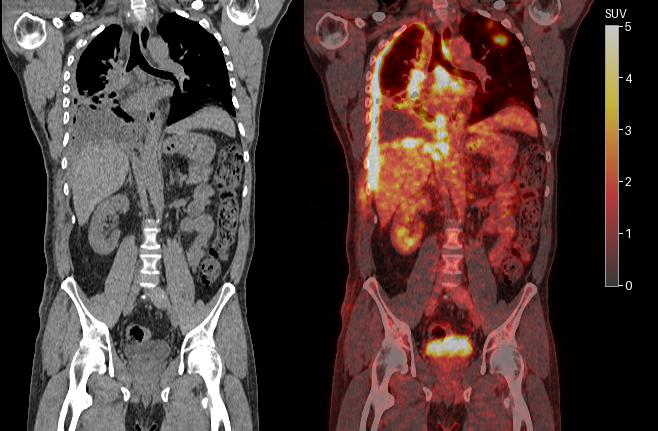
[18F]FDG PET/CT, coronal reformat; left: CT; right: fused PET/CT.
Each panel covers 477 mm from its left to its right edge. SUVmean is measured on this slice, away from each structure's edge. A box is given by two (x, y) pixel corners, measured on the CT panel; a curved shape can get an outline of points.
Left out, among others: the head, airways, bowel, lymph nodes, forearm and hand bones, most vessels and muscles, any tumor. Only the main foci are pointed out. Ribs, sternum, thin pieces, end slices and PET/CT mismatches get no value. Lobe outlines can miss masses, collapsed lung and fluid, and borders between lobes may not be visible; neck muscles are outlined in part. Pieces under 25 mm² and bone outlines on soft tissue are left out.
The plane lies in the middle of the trunk.
The left adrenal gland is at (169, 171)-(181, 186). Right adrenal gland at (124, 169)-(132, 185). Urinary bladder, (124, 341)-(169, 357), peak above SUV 5, the top of the scale. Right kidney, (88, 195)-(128, 254), SUVmean 2.3. Liver (68, 139)-(128, 224) and (166, 105)-(237, 136): SUVmean 2.2 outside the focus. The left lower lobe is at (167, 67)-(234, 125), SUVmean 0.6. The right lower lobe is at outline (115, 101) (117, 101) (120, 110) (132, 118) (130, 121) (124, 121) (122, 117) (118, 117) (117, 114) (111, 110) (111, 107) (118, 106). Right middle lobe at outline (98, 88) (102, 89) (96, 91) (92, 95) (99, 96) (100, 94) (103, 94) (103, 96) (97, 97) (97, 100) (100, 102) (99, 104) (98, 102) (95, 103) (95, 110) (89, 106) (95, 104) (92, 100) (92, 96) (85, 96) (85, 92) (88, 90) (97, 90) and (78, 92)-(83, 95) and (73, 97)-(76, 104). Left upper lobe, (157, 13)-(226, 70) and (190, 28)-(193, 33), SUVmean 0.5. The right upper lobe is at (73, 24)-(120, 91), SUVmean 0.9. Pancreas, (186, 169)-(212, 183), SUVmean 1.4. Stomach (161, 131)-(215, 166): SUVmean 1.9. Left atrium, (129, 88)-(156, 110), SUVmean 2.1. Aorta (141, 118)-(163, 218) and (147, 37)-(168, 61): SUVmean 1.9. Left iliac vein outline (152, 287) (154, 289) (158, 287) (160, 289) (158, 295) (168, 300) (171, 305) (177, 317) (177, 325) (175, 327) (171, 323) (167, 309) (153, 303) (145, 291): SUVmean 1.4. Right iliac vein (123, 281)-(139, 312): SUVmean 1.5. Portal and splenic vein at (180, 176)-(186, 181). Pulmonary artery, (161, 60)-(182, 74) and (112, 75)-(130, 87), SUVmean 1.2. Left gluteus medius, (225, 296)-(243, 359), SUVmean 0.6. Right gluteus medius, (42, 290)-(67, 361), SUVmean 0.6. Left gluteus minimus, (215, 309)-(230, 363), SUVmean 0.6. Right gluteus minimus (65, 302)-(81, 351): SUVmean 0.7. Left iliopsoas (165, 240)-(221, 331): SUVmean 0.6. Right iliopsoas, (79, 236)-(133, 323), SUVmean 0.6. Left ilium and acetabulum, outline (225, 283) (230, 283) (234, 291) (219, 309) (219, 314) (212, 330) (212, 349) (198, 348) (189, 357) (186, 355) (182, 362) (183, 370) (180, 374) (178, 367) (180, 366) (182, 343) (186, 335) (213, 310) (219, 301) (220, 292), SUVmean 1.0. Left inferior pubic (ischiopubic) ramus: (161, 386)-(168, 402). Right ilium and acetabulum outline (67, 277) (72, 277) (81, 303) (107, 328) (113, 376) (107, 370) (101, 372) (100, 369) (103, 365) (106, 367) (108, 364) (97, 349) (82, 348) (80, 344) (84, 335) (82, 334) (82, 322) (78, 309) (68, 292) (61, 288) (63, 281): SUVmean 1.0. The right inferior pubic (ischiopubic) ramus is at (121, 388)-(128, 400). The left clavicle is at (192, 0)-(201, 8). The right clavicle is at (71, 11)-(81, 21), SUVmean 0.3. Left femur (187, 347)-(230, 430): SUVmean 0.5. Right femur (57, 345)-(103, 430): SUVmean 0.5. Left humerus (227, 0)-(257, 23): SUVmean 0.4. Right humerus, (14, 11)-(45, 50), SUVmean 0.5. Right scapula at (53, 19)-(61, 27). The vertebrae (parts of five levels) are at (131, 0)-(144, 8) and (134, 9)-(144, 18) and (141, 229)-(158, 248) and (141, 255)-(160, 273) and (142, 283)-(153, 286), SUVmean 1.3. Right ribs: (93, 26)-(103, 35) and (76, 41)-(84, 48) and (68, 56)-(72, 65) and (64, 71)-(69, 80) and (64, 84)-(68, 93) and (64, 97)-(68, 108) and (64, 112)-(67, 123) and (64, 133)-(67, 145) and (62, 157)-(65, 168) and (64, 184)-(67, 194) and (72, 216)-(74, 222). Left ribs at (176, 11)-(187, 18) and (200, 21)-(207, 27) and (215, 34)-(219, 40) and (222, 47)-(227, 53) and (227, 62)-(231, 70) and (230, 79)-(234, 87) and (232, 96)-(237, 108) and (239, 124)-(243, 136) and (244, 152)-(247, 162) and (243, 186)-(246, 194).
Increased uptake in or close to the right kidney lies at (106, 240)-(110, 244); peak SUV 4.9 in this picture.
There is a focus of increased uptake in the chest, right of the midline (peak above SUV 5, the top of the scale), at (132, 66)-(147, 83). Increased uptake in the chest, right of the midline, next to the right upper lobe and the liver covers (65, 39)-(91, 190) (peak above SUV 5, the top of the scale). There is a focus of increased uptake in the chest, right of the midline, next to the pulmonary artery and the right upper lobe (peak above SUV 5, the top of the scale), at (105, 69)-(122, 98). Focal uptake in the liver, at (100, 139)-(119, 147): peak above SUV 5, the top of the scale. Focal uptake in the chest, right of the midline, next to the right lower lobe, at (122, 118)-(144, 140): peak above SUV 5, the top of the scale. A focus of increased uptake lies in the chest, near the midline, next to the aorta, at (139, 41)-(148, 59); peak above SUV 5, the top of the scale.
There is also increased uptake at (122, 142)-(146, 158) (peak above SUV 5, the top of the scale).